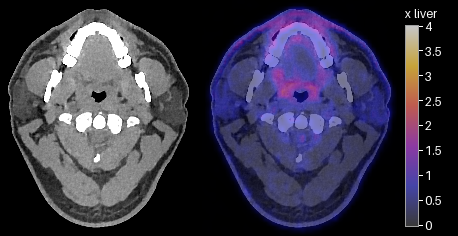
18F-FDG PET/CT, transverse slice; left: CT; right: fused PET/CT.
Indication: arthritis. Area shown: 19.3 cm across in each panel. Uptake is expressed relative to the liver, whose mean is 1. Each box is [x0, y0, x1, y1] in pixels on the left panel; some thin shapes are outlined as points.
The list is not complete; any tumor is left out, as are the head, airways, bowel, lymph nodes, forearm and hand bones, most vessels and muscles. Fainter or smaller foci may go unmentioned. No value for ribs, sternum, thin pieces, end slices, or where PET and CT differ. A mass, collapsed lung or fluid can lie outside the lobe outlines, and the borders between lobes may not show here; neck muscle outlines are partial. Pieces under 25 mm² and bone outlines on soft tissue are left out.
Level of the upper cervical spine.
[{"structure": "cervical vertebrae (parts of two levels)", "location": "[60, 114, 68, 119] and [76, 114, 87, 130] and [109, 116, 122, 131] and [129, 117, 138, 124] and [91, 117, 105, 128] and [92, 151, 101, 164]"}]
A focus of increased uptake lies at the level of the upper neck, near the midline, in front of the spine, at [72, 69, 116, 98]; peak uptake 2.0 times the liver's mean. There is a focus of increased uptake at the level of the upper neck, over 4 cm in front of the spine (peak uptake 1.7 times the liver's mean), at [65, 18, 91, 30]. A focus of increased uptake lies at the level of the upper neck, over 4 cm in front of the spine, at [100, 17, 125, 32]; peak uptake 1.6 times the liver's mean. There is a focus of increased uptake at the level of the upper neck, over 4 cm in front of the spine, near the midline (peak uptake 1.6 times the liver's mean), at [90, 36, 99, 40]. A focus of increased uptake lies at the level of the upper neck, over 4 cm in front of the spine, near the midline, at [87, 12, 102, 15]; peak uptake 1.5 times the liver's mean.